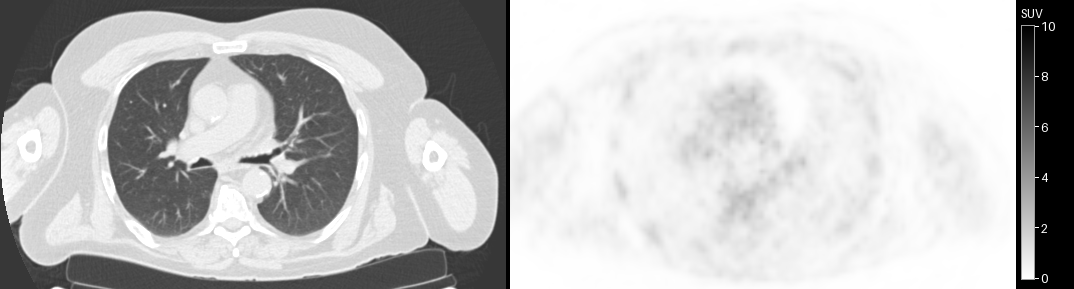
[18F]FDG PET/CT, axial slice (lung window); CT on the left, PET in inverted gray scale on the right.
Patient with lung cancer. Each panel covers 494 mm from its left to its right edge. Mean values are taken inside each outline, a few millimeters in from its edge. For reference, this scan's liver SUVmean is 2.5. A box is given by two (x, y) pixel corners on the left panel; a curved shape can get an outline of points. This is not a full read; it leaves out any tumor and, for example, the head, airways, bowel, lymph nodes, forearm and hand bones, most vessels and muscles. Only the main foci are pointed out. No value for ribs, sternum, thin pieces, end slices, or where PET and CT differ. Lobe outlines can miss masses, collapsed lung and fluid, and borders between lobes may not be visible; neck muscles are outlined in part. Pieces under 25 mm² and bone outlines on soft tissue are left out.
Thoracic level.
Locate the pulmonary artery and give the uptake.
At (183, 84)-(254, 156) and (281, 161)-(293, 171); mean SUV 1.7, below the liver.
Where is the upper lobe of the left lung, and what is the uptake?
At (229, 54)-(357, 176); mean SUV 0.4, well below the liver.
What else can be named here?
Left paraspinal muscles: (240, 237)-(283, 257); mean SUV 0.7
Left ribs: (311, 58)-(344, 82) and (357, 111)-(365, 134) and (357, 154)-(367, 188) and (314, 209)-(348, 242) and (249, 216)-(271, 234)
Aorta: (194, 84)-(228, 119) and (243, 168)-(270, 196); mean SUV 1.6, below the liver
Vertebrae (parts of two levels): (214, 189)-(250, 220) and (214, 228)-(250, 244) and (234, 248)-(237, 256); mean SUV 2.1
Left humerus: (423, 141)-(446, 170); mean SUV 0.9
Lower lobe of the left lung: (257, 164)-(354, 236); mean SUV 0.7, well below the liver
Right humerus: (18, 129)-(41, 162); mean SUV 0.8
Sternum: (213, 40)-(246, 52)
Right paraspinal muscles: (184, 237)-(230, 260); mean SUV 0.8
Lower lobe of the right lung: (126, 168)-(217, 236); mean SUV 0.5, well below the liver
Right ribs: (114, 63)-(145, 94) and (98, 126)-(106, 151) and (103, 172)-(114, 202) and (200, 215)-(215, 234) and outline (127, 221) (134, 221) (142, 226) (150, 234) (153, 242) (159, 245) (149, 247) (144, 244) (129, 228)
Upper lobe of the right lung: (107, 58)-(208, 207); mean SUV 0.4, well below the liver